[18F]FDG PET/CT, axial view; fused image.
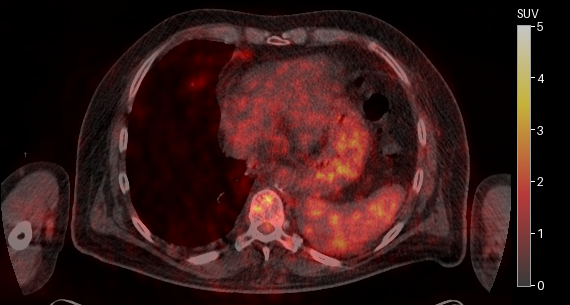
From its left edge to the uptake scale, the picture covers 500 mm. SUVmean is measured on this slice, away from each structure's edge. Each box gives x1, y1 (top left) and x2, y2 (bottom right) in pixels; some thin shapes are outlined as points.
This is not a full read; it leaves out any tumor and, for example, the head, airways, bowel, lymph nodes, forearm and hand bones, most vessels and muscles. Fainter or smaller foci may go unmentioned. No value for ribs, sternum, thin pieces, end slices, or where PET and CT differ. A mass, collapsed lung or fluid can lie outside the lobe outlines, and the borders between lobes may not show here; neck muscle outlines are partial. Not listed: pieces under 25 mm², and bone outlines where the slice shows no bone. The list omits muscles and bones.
Level of the lung bases and upper abdomen.
Right lower lobe x1=126 y1=113 x2=247 y2=249: SUVmean about 0.3. Right middle lobe, x1=131 y1=40 x2=233 y2=124, SUVmean about 0.4. Spleen, x1=304 y1=185 x2=405 y2=243, SUVmean about 1.6. Stomach, x1=303 y1=100 x2=370 y2=195, SUVmean about 1.7. Myocardium: x1=286 y1=97 x2=305 y2=121. The right atrium is at x1=218 y1=99 x2=267 y2=150, SUVmean about 1.1. Right ventricle, x1=237 y1=56 x2=330 y2=121, SUVmean about 0.9. Aorta, x1=270 y1=165 x2=299 y2=190, SUVmean about 1.1. Inferior vena cava at x1=224 y1=144 x2=253 y2=158.